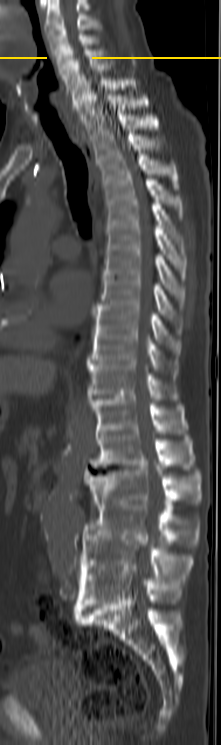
The yellow line on this side view shows where the following axial slice lies.
Level: C4.
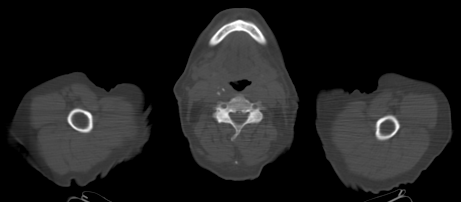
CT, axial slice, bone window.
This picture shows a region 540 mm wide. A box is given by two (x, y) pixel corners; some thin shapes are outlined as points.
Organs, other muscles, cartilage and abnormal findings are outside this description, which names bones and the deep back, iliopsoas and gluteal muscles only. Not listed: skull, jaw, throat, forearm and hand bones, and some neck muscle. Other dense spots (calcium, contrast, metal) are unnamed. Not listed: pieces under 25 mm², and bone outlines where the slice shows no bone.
| Structure | Location |
|---|---|
| C4 vertebra | (213, 97)-(264, 140) |
| left humerus | (375, 115)-(399, 140) |
| right humerus | (67, 108)-(93, 133) |